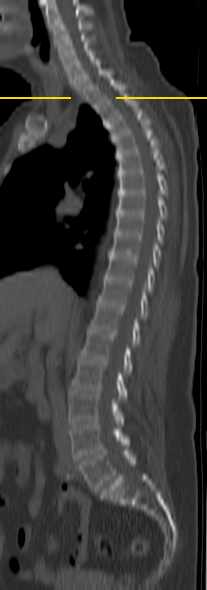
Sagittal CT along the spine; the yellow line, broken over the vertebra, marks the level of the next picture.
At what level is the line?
The line runs through the body of T1.
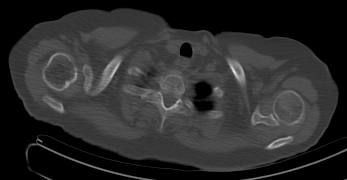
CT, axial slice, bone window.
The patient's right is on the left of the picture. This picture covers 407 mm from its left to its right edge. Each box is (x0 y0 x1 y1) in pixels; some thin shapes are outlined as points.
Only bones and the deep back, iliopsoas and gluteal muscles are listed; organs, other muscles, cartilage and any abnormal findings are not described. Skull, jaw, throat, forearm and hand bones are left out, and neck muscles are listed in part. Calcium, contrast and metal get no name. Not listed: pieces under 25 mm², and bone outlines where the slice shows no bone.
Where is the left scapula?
At (252 106 279 125) and (268 135 293 148).
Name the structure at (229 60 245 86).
Left clavicle.
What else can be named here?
Right humerus: (43 53 77 90)
Right 2nd rib: (125 86 151 97)
Left 2nd rib: (208 108 225 117) and (185 98 191 107)
Left humerus: (272 90 305 127)
T1 vertebra: (160 75 184 94)
Part of T2: outline 157,92 161,94 165,107 170,107 180,99 190,111 190,115 177,112 169,114 164,119 160,131 160,109 155,104 143,100 144,97
Right scapula: (82 66 92 92) and (44 94 62 111)
Right clavicle: outline 116,58 118,64 106,86 94,95 85,94
Right deep back muscles: (139 103 159 126)
Left deep back muscles: (167 114 188 131)
Right 1st rib: (128 67 142 75)
Left 1st rib: (213 85 222 96)